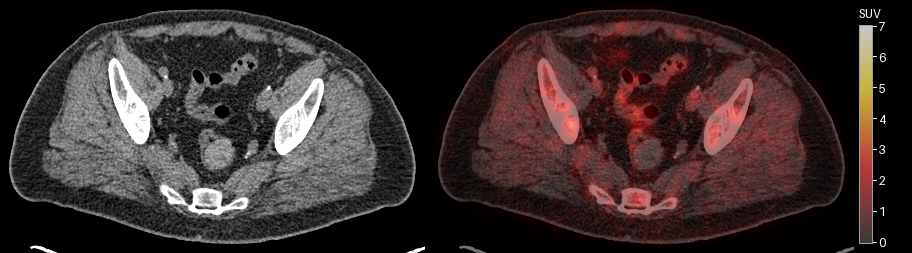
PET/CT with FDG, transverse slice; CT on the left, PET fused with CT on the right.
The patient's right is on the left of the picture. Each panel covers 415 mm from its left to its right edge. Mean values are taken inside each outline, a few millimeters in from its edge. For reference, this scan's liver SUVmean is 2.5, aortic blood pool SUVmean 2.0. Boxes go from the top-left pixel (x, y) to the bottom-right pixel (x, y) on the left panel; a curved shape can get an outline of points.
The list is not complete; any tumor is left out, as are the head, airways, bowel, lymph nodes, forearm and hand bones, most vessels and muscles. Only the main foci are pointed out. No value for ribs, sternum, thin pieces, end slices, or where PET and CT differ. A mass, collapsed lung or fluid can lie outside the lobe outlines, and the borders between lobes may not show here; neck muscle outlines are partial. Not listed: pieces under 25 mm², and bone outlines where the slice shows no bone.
Pelvis.
On this slice:
Left external iliac artery: (264, 86) to (271, 94)
Right external iliac artery: (158, 67) to (168, 77)
Left external iliac vein: (256, 92) to (269, 111)
Right external iliac vein: (162, 78) to (172, 95)
Left gluteus maximus: (252, 156) to (372, 215); SUVmean 0.7
Right gluteus maximus: (45, 129) to (158, 203); SUVmean 0.6
Left gluteus medius: (290, 86) to (368, 168); SUVmean 1.0
Right gluteus medius: (61, 59) to (109, 145); SUVmean 0.9
Left gluteus minimus: outline (332, 81) (343, 84) (334, 114) (320, 135) (306, 146) (304, 144) (323, 111) (326, 90); SUVmean 0.8
Right gluteus minimus: outline (99, 53) (104, 59) (109, 95) (126, 133) (124, 135) (113, 128) (95, 88) (93, 58); SUVmean 0.9
Left iliopsoas: (269, 59) to (323, 112); SUVmean 0.8
Right iliopsoas: (115, 44) to (160, 105); SUVmean 0.7
Left ilium: (275, 78) to (323, 154); SUVmean 1.8
Right ilium: (109, 58) to (149, 143); SUVmean 1.9
Sacrum: (161, 186) to (248, 214); SUVmean 1.6